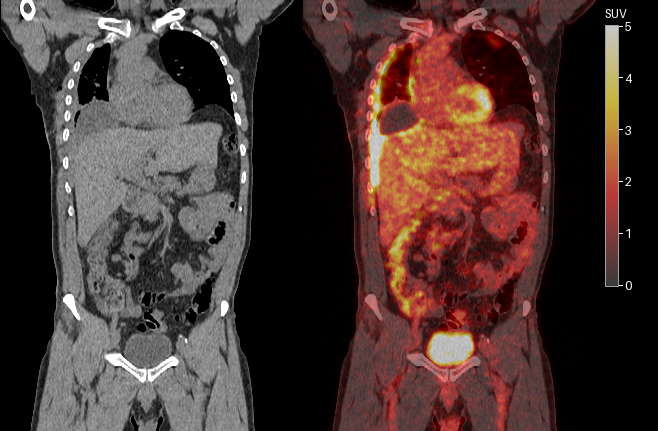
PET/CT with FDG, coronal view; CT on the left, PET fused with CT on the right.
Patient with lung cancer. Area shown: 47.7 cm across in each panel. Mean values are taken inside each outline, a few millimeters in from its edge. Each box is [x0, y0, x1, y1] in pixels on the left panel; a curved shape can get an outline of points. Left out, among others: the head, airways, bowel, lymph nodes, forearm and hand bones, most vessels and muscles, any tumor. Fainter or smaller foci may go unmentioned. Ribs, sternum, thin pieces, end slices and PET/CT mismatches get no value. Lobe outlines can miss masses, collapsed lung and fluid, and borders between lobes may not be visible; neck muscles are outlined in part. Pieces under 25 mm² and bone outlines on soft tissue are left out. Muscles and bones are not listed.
The plane lies in the middle of the trunk.
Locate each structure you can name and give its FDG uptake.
The urinary bladder is at [124, 334, 170, 366], peak above SUV 5, the top of the scale. The liver is at [70, 124, 221, 246], SUVmean 2.3 away from the focus. Left lower lobe [205, 86, 232, 115]: SUVmean 0.5. Right middle lobe at [78, 84, 107, 104]. Left upper lobe [159, 30, 227, 106]: SUVmean 0.5. Right upper lobe, [78, 43, 109, 91], SUVmean 1.1 away from the foci. Pancreas, [137, 187, 158, 222] and [164, 176, 180, 190], SUVmean 1.5. Stomach, [182, 159, 214, 192], SUVmean 1.9. Myocardium outline 162,81 179,82 190,96 190,111 187,117 177,125 157,125 151,121 147,113 147,109 162,120 175,120 180,117 185,108 184,97 179,89 175,87 156,89 157,84: SUVmean 2.9. Right atrium [109, 84, 146, 125]: SUVmean 1.9. Left ventricle [145, 88, 184, 119]: SUVmean 2.7. Aorta, [120, 41, 148, 100], SUVmean 1.8. The left external iliac or femoral artery is at [178, 334, 186, 342]. The right iliac artery is at [111, 315, 117, 331]. Left external iliac or femoral vein: [176, 339, 184, 353]. The right iliac or femoral vein is at [111, 328, 119, 346], SUVmean 1.3. The portal and splenic vein is at outline 136,171 140,171 144,179 153,188 151,186 147,188 146,186 140,185 132,175 130,177 120,177 117,175 117,172 and [161, 186, 166, 190], SUVmean 1.7. Pulmonary artery, [141, 60, 156, 78], SUVmean 1.4.
An area of increased uptake lies at the edge of the liver, covering [67, 118, 83, 186]; peak above SUV 5, the top of the scale. A focus of increased uptake lies in the chest, right of the midline, next to the right middle lobe and the right upper lobe, at [70, 81, 78, 113]; peak above SUV 5, the top of the scale. There is a focus of increased uptake at the edge of the right upper lobe (peak above SUV 5, the top of the scale), at [77, 60, 88, 74]. Focal uptake in the chest, right of the midline, next to the right upper lobe and the right middle lobe, at [106, 79, 109, 83]: peak SUV 4.1 in this picture. Focal uptake in the chest, right of the midline, at [114, 58, 117, 63]: peak SUV 3.8 in this picture. There is a focus of increased uptake at the edge of the right upper lobe (peak SUV 3.7 in this picture), at [89, 51, 92, 59].
There is also increased uptake at [89, 236, 99, 252], [97, 131, 102, 134], [101, 232, 103, 235], [107, 129, 110, 132] and [114, 126, 116, 128] (brightest of these: peak above SUV 5, the top of the scale).